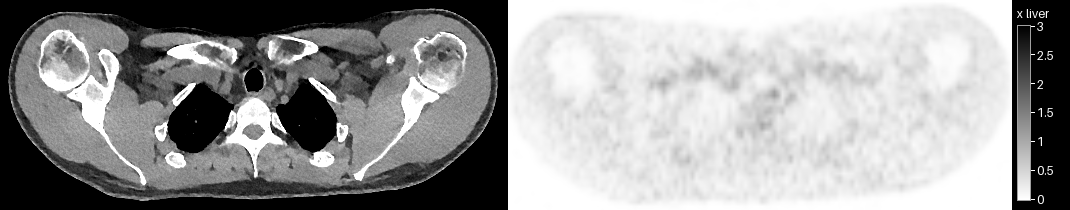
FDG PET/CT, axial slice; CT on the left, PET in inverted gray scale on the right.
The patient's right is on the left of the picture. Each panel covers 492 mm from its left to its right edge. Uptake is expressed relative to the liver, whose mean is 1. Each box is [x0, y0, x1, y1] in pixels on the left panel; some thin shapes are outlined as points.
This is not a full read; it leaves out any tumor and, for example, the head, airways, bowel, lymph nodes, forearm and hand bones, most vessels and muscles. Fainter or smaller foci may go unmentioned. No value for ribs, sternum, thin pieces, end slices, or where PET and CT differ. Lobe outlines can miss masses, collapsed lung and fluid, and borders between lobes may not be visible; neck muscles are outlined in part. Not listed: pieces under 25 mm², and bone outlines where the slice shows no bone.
Chest.
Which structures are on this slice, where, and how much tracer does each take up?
On this slice:
- Left upper lobe: [276, 83, 338, 153]; mean uptake 0.2 times the liver's
- Right upper lobe: [165, 85, 233, 153]; mean uptake 0.2 times the liver's
- Left deep back muscles: [260, 146, 289, 174]; mean uptake 0.4 times the liver's
- Right deep back muscles: [213, 146, 249, 174]; mean uptake 0.3 times the liver's
- Left clavicle: [270, 36, 313, 62]; mean uptake 0.2 times the liver's
- Right clavicle: [173, 40, 233, 67]; mean uptake 0.3 times the liver's
- Left humerus: [414, 31, 467, 93]; mean uptake 0.1 times the liver's
- Right humerus: [38, 29, 89, 91]; mean uptake 0.1 times the liver's
- Left scapula: outline 413,76 418,77 423,85 439,92 439,98 426,104 422,108 415,124 405,132 404,136 396,143 395,147 376,164 368,168 362,179 357,179 356,175 368,165 381,158 396,141 396,138 402,131 406,118 405,106 403,105 403,95 410,87 410,80; mean uptake 0.4 times the liver's
- Right scapula: outline 88,76 94,77 109,92 101,112 101,128 107,142 125,163 143,174 143,185 139,175 122,164 101,134 85,121 81,105 67,98 67,92 and [99, 49, 117, 76]; mean uptake 0.3 times the liver's
- Vertebra: [237, 99, 270, 130] and outline 234,135 249,138 251,142 267,135 275,138 275,142 270,142 258,152 258,176 253,176 250,154 233,141; mean uptake 0.6 times the liver's
- Right ribs: [173, 83, 194, 105] and [223, 113, 235, 130] and [155, 123, 166, 140] and [166, 152, 187, 166]
- Left ribs: [309, 78, 336, 102] and [272, 113, 287, 134] and [337, 124, 346, 142] and [309, 152, 332, 166]